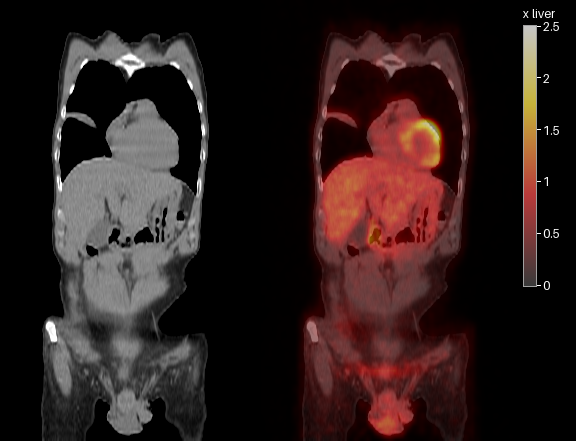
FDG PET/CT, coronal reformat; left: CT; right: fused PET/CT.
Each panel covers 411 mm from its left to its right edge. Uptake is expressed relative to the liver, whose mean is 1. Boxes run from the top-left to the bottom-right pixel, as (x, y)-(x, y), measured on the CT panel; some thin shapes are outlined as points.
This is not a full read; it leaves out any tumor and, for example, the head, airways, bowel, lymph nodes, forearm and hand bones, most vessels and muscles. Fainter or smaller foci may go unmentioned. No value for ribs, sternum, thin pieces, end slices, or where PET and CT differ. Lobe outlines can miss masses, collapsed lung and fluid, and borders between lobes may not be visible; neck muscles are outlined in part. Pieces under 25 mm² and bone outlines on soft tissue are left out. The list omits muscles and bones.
The plane lies in the front part of the trunk.
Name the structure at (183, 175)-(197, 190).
Left lower lobe.
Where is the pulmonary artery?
At (142, 100)-(153, 105).
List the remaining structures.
Gallbladder: (86, 219)-(107, 246); mean uptake 0.3 times the liver's
Right lower lobe: (61, 119)-(110, 180); mean uptake 0.1 times the liver's
Left upper lobe: (127, 66)-(200, 177); mean uptake 0.2 times the liver's
Liver: (63, 156)-(179, 249); mean uptake on this slice 1.0 times the whole liver's mean
Myocardium: outline (155, 122) (165, 122) (166, 125) (171, 125) (178, 134) (180, 159) (176, 165) (171, 165) (170, 168) (157, 168) (156, 165) (146, 159) (143, 138) (146, 128) (149, 125) (154, 125); peak uptake 2.4 times the liver's mean
Right upper lobe: (67, 63)-(125, 112); mean uptake 0.2 times the liver's
Right ventricle: (115, 103)-(159, 168); mean uptake 0.7 times the liver's
Right atrium: (105, 113)-(124, 149); mean uptake 0.6 times the liver's
Left ventricle: (151, 128)-(175, 162); mean uptake 0.9 times the liver's
Right middle lobe: (89, 109)-(118, 140)
Stomach: (135, 191)-(178, 246); mean uptake 0.8 times the liver's
Pancreas: (141, 219)-(144, 224)